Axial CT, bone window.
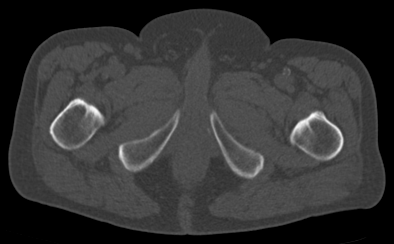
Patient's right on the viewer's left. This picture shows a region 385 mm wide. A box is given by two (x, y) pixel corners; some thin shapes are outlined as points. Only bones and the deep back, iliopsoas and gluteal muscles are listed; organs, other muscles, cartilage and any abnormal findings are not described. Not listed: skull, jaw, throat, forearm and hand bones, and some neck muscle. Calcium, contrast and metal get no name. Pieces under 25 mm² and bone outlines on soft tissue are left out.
Pelvis.
| Structure | Location |
|---|---|
| left inferior pubic (ischiopubic) ramus and ischium | outline (211, 110) (237, 143) (262, 155) (262, 168) (252, 179) (234, 173) (226, 162) (211, 128) |
| right inferior pubic (ischiopubic) ramus and ischium | (119, 109)-(179, 171) |
| left femur | (289, 110)-(343, 160) |
| right femur | (49, 97)-(105, 149) |
| left gluteus maximus | (213, 164)-(356, 217) |
| right gluteus maximus | (36, 151)-(156, 216) |
| left iliopsoas | (296, 94)-(316, 113) |
| right iliopsoas | (80, 84)-(96, 99) |